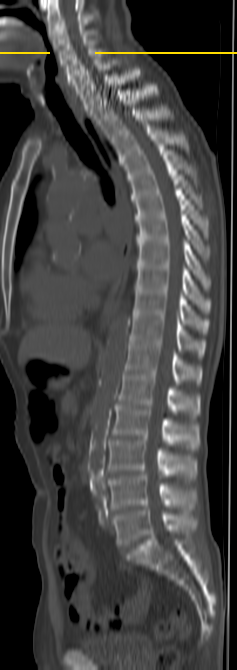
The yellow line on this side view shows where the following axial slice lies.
The line crosses the C4 vertebral body.
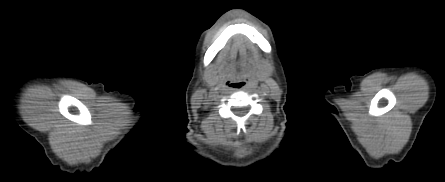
Axial CT, soft-tissue window.
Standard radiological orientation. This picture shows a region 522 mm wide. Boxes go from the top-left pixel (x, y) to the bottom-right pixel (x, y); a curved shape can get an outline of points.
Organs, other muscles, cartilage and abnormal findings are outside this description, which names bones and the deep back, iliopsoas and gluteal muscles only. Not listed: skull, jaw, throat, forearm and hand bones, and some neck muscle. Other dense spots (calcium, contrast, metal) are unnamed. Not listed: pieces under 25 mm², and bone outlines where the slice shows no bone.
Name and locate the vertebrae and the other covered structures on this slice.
C4 vertebra at (219, 92) to (261, 116). The part of C5 is at (231, 114) to (248, 133). The left humerus is at (369, 89) to (395, 115). Right humerus: (59, 96) to (90, 123).